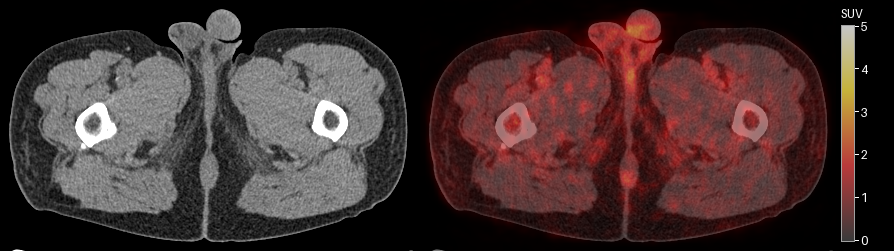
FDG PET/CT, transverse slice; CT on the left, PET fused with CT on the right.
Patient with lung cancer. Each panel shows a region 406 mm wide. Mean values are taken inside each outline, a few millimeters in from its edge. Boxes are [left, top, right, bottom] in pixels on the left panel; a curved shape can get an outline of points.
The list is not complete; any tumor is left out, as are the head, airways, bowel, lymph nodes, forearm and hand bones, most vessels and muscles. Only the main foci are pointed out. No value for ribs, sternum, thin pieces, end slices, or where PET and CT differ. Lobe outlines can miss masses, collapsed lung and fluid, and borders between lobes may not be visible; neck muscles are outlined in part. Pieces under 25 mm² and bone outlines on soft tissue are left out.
Upper thighs.
On this slice:
- Left gluteus maximus: [242, 152, 361, 216]; mean SUV 0.6
- Right gluteus maximus: [59, 157, 172, 210]; mean SUV 0.7
- Left femur: [312, 100, 347, 141]; mean SUV 1.0
- Right femur: [75, 102, 116, 147]; mean SUV 1.1